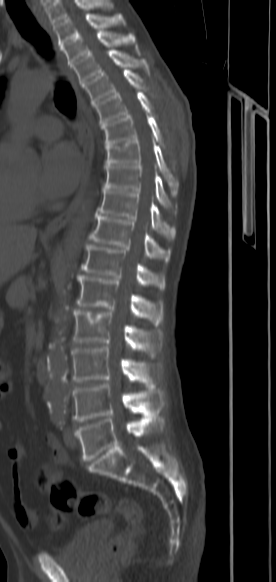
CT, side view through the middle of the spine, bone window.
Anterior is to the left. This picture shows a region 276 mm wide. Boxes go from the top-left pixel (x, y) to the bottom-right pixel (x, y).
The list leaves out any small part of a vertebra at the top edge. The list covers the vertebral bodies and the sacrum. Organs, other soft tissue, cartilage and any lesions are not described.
T1: (47, 4) to (65, 21). T2 at (55, 20) to (75, 40). T3: (63, 38) to (86, 60). T4 at (74, 57) to (98, 80). T5 at (85, 75) to (113, 99). The T6 vertebra is at (98, 96) to (125, 121). T7 at (104, 118) to (136, 142). T8 at (107, 141) to (140, 163). T9: (106, 167) to (140, 189). T10 at (101, 191) to (138, 218). T11 at (93, 217) to (133, 246). The T12 vertebra is at (85, 247) to (124, 275). L1: (79, 278) to (117, 306). L2: (74, 312) to (110, 342). L3: (73, 349) to (109, 381). L4: (74, 385) to (111, 419). L5: (78, 419) to (115, 459). Sacrum and coccyx at (89, 441) to (186, 556).